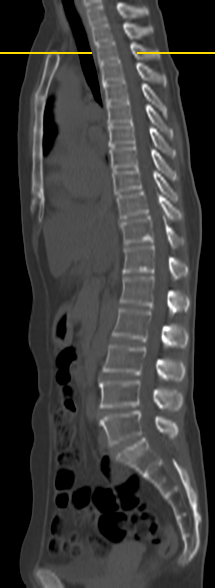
Sagittal CT along the spine; the yellow line, broken over the vertebra, marks the level of the next picture.
Level: T3.
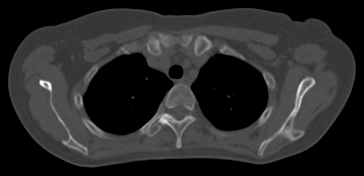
Axial CT, bone window.
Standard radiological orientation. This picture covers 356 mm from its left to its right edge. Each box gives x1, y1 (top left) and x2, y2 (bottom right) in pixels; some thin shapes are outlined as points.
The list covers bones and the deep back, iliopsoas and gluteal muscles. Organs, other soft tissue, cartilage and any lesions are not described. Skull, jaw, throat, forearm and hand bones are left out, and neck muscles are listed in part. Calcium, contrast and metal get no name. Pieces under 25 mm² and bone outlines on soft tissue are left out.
T3 vertebra: x1=165 y1=85 x2=195 y2=110 and outline 168,115 179,122 186,115 195,117 195,121 182,131 179,140 181,147 176,147 176,132 167,124 160,122 162,117. Part of T4 at x1=146 y1=123 x2=159 y2=136. The left 1st rib is at x1=221 y1=46 x2=244 y2=60. The left 2nd rib is at x1=262 y1=72 x2=274 y2=89. Left 3rd rib at x1=258 y1=107 x2=271 y2=126. Right 1st rib at x1=118 y1=46 x2=129 y2=54. Right 2nd rib at x1=84 y1=66 x2=97 y2=83. The right 3rd rib is at x1=75 y1=93 x2=83 y2=108. Right 4th rib at x1=139 y1=108 x2=162 y2=133 and x1=84 y1=120 x2=107 y2=137. Sternum: x1=159 y1=34 x2=193 y2=47. Left clavicle at x1=192 y1=35 x2=212 y2=54. Right clavicle: x1=146 y1=34 x2=164 y2=54. Left scapula: outline 306,76 313,77 315,84 303,96 294,120 294,126 303,131 302,135 293,140 278,136 260,154 260,144 281,126 293,107 298,84. The right scapula is at outline 41,79 51,83 52,102 56,111 71,135 87,148 87,153 63,142 67,132 51,107 49,92 39,84. The left deep back muscles are at x1=184 y1=126 x2=209 y2=145. Right deep back muscles: x1=145 y1=127 x2=174 y2=146.